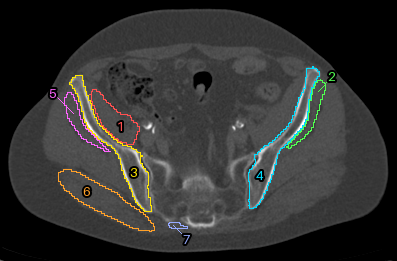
CT, axial slice, bone window.
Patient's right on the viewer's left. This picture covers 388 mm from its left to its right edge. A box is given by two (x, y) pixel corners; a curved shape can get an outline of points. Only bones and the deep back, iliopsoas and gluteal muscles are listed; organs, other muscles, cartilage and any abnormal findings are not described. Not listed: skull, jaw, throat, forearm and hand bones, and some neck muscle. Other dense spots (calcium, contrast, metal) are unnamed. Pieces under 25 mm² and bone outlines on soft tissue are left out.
Pelvis.
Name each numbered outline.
1: right iliopsoas muscle
2: left gluteus minimus
3: right iliac bone
4: left iliac bone
5: right gluteus minimus
6: right gluteus maximus
7: right paraspinal muscles
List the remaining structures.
Sacrum: (143, 155)-(253, 228)
Left gluteus maximus: (254, 163)-(342, 225)
Left gluteus medius: outline (331, 88) (339, 95) (342, 108) (342, 145) (339, 151) (311, 162) (274, 184) (280, 163) (314, 131) (326, 92)
Right gluteus medius: outline (55, 102) (65, 106) (66, 121) (77, 138) (117, 166) (123, 179) (122, 187) (79, 165) (55, 161) (47, 154) (44, 134)
Left iliopsoas muscle: (246, 75)-(304, 144)